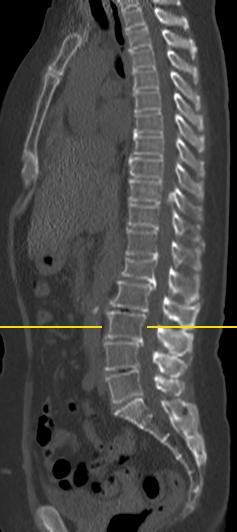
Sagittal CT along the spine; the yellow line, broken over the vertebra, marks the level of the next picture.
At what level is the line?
The line crosses the L3 vertebral body.
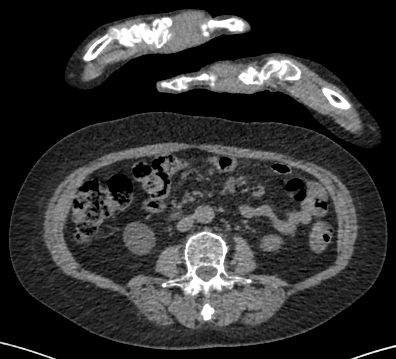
CT, axial slice, soft-tissue window.
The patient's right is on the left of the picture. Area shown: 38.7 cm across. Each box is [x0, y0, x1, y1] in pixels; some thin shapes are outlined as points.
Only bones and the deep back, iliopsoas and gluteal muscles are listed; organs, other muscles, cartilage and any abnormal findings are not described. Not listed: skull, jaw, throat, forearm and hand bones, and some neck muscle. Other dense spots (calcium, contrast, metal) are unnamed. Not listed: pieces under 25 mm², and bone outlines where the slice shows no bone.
[{"structure": "part of L2", "location": "[202, 305, 213, 319] and [192, 285, 201, 294] and [212, 283, 221, 290]"}, {"structure": "L3 vertebra", "location": "outline 200,232 210,232 224,242 222,268 229,277 250,281 236,281 230,288 212,282 205,285 207,290 197,282 187,294 179,285 163,285 188,273 186,243"}, {"structure": "left deep back muscles", "location": "[214, 285, 279, 324]"}, {"structure": "right deep back muscles", "location": "[136, 289, 201, 325]"}, {"structure": "left psoas", "location": "[232, 240, 253, 273]"}, {"structure": "right psoas", "location": "[157, 246, 179, 276]"}]